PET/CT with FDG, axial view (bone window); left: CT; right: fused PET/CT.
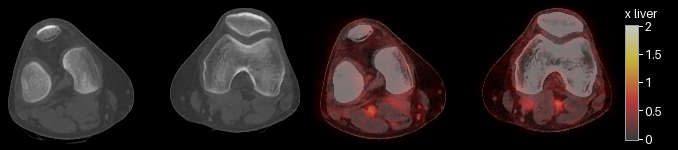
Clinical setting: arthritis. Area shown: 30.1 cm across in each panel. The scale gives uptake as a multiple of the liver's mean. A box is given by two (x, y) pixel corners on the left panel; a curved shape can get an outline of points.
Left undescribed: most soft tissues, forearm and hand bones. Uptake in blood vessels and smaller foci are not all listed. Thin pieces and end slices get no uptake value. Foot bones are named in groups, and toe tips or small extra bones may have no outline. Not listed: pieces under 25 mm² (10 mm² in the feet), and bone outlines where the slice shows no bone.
Knee region.
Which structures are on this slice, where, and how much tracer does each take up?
[{"structure": "left femur", "location": "(203, 33)-(285, 95)", "uptake": "mean uptake 0.1 times the liver's"}, {"structure": "right femur", "location": "(63, 47)-(100, 94) and (21, 61)-(51, 103)", "uptake": "mean uptake 0.1 times the liver's"}, {"structure": "left patella", "location": "(226, 12)-(271, 37)", "uptake": "mean uptake 0.1 times the liver's"}, {"structure": "right patella", "location": "(37, 24)-(59, 40)", "uptake": "mean uptake 0.1 times the liver's"}]